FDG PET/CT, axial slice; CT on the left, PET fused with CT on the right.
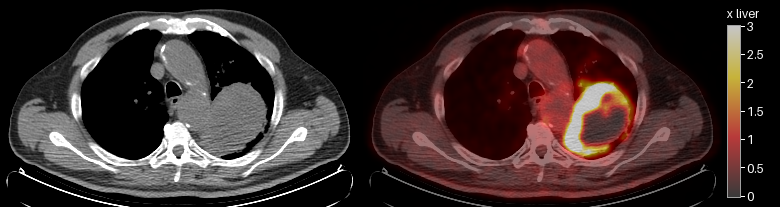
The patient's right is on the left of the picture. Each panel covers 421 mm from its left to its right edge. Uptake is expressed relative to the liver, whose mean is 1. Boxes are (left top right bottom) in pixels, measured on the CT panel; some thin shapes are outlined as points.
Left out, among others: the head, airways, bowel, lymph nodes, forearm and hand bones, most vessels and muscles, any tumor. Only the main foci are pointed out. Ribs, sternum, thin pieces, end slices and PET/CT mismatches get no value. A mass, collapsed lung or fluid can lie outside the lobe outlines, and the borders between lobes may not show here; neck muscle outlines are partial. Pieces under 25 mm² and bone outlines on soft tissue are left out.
Thoracic level.
Lower lobe of the right lung at (150 140 160 153). The upper lobe of the left lung is at outline 197,32 215,33 249,52 272,82 272,103 266,91 255,81 236,75 229,77 235,74 228,73 225,66 232,66 236,61 234,57 230,57 229,51 226,61 219,62 213,57 214,68 220,74 216,74 210,81 205,60 189,37, about 0.3 x liver. The upper lobe of the right lung is at (82 31 167 158), about 0.3 x liver. Aorta, (163 41 206 87) and (186 89 212 126), about 0.7 x liver. Left paraspinal muscles (182 164 208 181): about 0.5 x liver. Right paraspinal muscles, (148 163 174 181), about 0.5 x liver. Left scapula at outline 298,128 304,128 306,131 302,140 289,142 272,158 256,165 244,174 253,165 277,152. Right scapula: outline 53,132 63,136 83,155 101,161 115,170 88,160 67,146 56,145 50,138. The sternum is at (164 19 191 33). The vertebrae (parts of two levels) are at (166 123 190 141) and (151 141 206 167) and (174 171 179 180). The right ribs are at (81 58 98 75) and (72 96 81 119) and outline 164,139 166,145 163,150 150,162 136,165 113,164 92,148 97,146 113,156 136,161 150,155. Left ribs at (225 33 237 42) and (257 56 273 71) and (272 97 281 125) and outline 192,140 211,156 223,160 233,160 252,152 257,154 251,161 242,165 215,164 191,148.
Increased uptake in the chest, left of the midline, next to a left rib and the upper lobe of the left lung covers (199 79 269 157) (peak above the display maximum of 3 x liver). There is a focus of increased uptake in the chest, left of the midline (up to 1.5 x liver), at (259 133 263 138).